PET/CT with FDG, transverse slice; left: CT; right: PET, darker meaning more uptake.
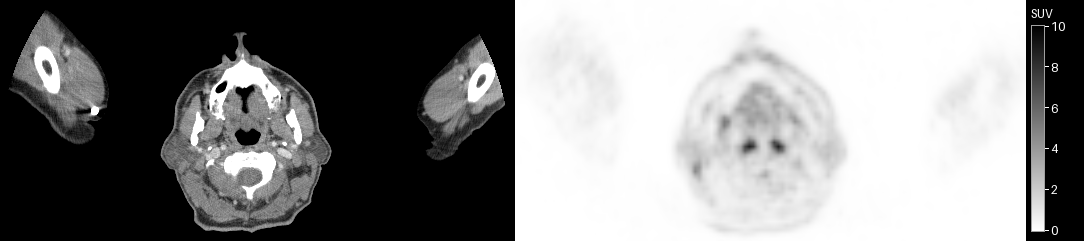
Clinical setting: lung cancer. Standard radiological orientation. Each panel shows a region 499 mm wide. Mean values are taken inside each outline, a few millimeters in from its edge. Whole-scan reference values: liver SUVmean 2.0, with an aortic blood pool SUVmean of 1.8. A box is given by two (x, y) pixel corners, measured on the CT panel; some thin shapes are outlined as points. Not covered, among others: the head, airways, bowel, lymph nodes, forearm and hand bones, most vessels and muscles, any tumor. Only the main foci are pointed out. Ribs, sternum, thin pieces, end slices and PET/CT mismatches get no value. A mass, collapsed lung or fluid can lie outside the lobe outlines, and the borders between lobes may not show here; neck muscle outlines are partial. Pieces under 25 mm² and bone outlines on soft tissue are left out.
Level of the upper cervical spine.
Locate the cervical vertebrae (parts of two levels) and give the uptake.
At (233, 152)-(275, 197) and (225, 157)-(229, 171) and (207, 160)-(213, 165); SUVmean about 1.4.
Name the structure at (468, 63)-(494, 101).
Left humerus, SUVmean about 0.5.
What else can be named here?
Right humerus: (35, 46)-(59, 93); SUVmean about 0.6
There is a focus of increased uptake at the level of the upper neck, right of the midline, next to the spine (peak SUV 8.7 in this picture), at (223, 135)-(243, 156). Focal uptake at the level of the upper neck, left of the midline, next to the spine, at (253, 135)-(272, 153): peak SUV 8.7 in this picture. There is a focus of increased uptake at the level of the upper neck, right of the midline, in front of the spine (peak SUV 5.1 in this picture), at (204, 115)-(216, 135). Focal uptake at the level of the upper neck, far right of the midline, at (177, 159)-(186, 176): peak SUV 4.5 in this picture. There is a focus of increased uptake at the level of the upper neck, left of the midline, in front of the spine (peak SUV 4.0 in this picture), at (273, 111)-(285, 125). There is a focus of increased uptake at the level of the upper neck, over 4 cm in front of the spine, near the midline (peak SUV 3.9 in this picture), at (220, 84)-(258, 127).